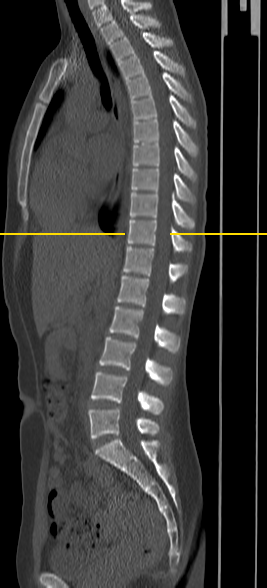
The yellow line on this side view shows where the following axial slice lies.
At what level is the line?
The line runs through the body of T11.
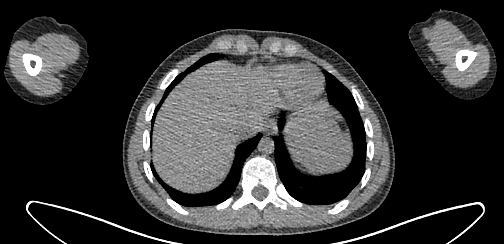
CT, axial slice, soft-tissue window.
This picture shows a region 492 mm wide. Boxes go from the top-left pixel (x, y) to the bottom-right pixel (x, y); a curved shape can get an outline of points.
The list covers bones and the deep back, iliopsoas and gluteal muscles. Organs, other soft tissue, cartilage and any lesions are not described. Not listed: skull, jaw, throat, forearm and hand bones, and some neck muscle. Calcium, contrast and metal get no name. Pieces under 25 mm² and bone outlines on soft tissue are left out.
[{"structure": "T11", "location": "(232, 157) to (285, 209)"}, {"structure": "left rib 6", "location": "(352, 90) to (362, 109)"}, {"structure": "left rib 7", "location": "(365, 120) to (371, 136)"}, {"structure": "left rib 8", "location": "(368, 142) to (373, 158)"}, {"structure": "left rib 9", "location": "(361, 170) to (370, 187)"}, {"structure": "left rib 10", "location": "(329, 200) to (347, 213)"}, {"structure": "left rib 11", "location": "(277, 185) to (301, 206)"}, {"structure": "right rib 6", "location": "(160, 70) to (176, 89)"}, {"structure": "right rib 7", "location": "(146, 103) to (154, 121)"}, {"structure": "right rib 8", "location": "(143, 131) to (148, 149)"}, {"structure": "right rib 9", "location": "(144, 162) to (151, 181)"}, {"structure": "right rib 10", "location": "(167, 200) to (187, 213)"}, {"structure": "right rib 11", "location": "(217, 199) to (231, 208)"}, {"structure": "left humerus", "location": "(455, 49) to (475, 70)"}, {"structure": "right humerus", "location": "(23, 54) to (41, 75)"}, {"structure": "left paraspinal muscles", "location": "(264, 207) to (320, 226)"}, {"structure": "right paraspinal muscles", "location": "(206, 207) to (257, 224)"}]